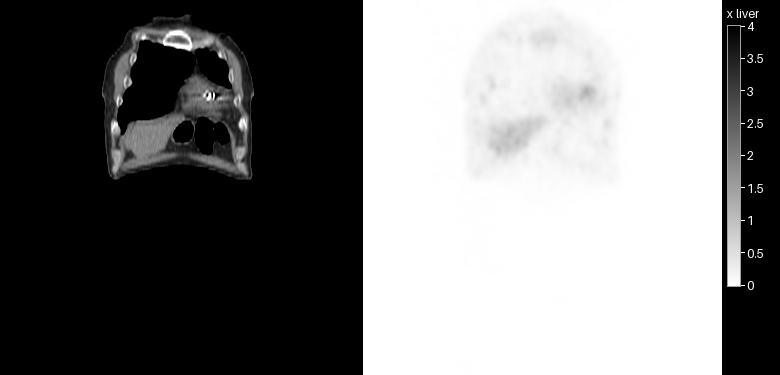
[18F]FDG PET/CT, coronal reformat; CT on the left, PET in inverted gray scale on the right.
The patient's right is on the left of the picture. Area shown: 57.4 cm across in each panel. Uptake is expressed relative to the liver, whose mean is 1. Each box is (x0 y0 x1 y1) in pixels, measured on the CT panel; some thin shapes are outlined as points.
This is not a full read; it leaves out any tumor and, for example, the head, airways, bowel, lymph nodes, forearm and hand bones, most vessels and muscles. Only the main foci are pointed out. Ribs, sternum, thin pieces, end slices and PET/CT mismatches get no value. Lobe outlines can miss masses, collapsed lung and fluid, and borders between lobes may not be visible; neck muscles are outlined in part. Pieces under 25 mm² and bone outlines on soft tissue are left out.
The plane lies in the front part of the trunk.
The liver is at (120 116 184 158), here 0.8 times the whole liver's mean. The right middle lobe is at (118 69 189 130), mean uptake 0.2 times the liver's. Left upper lobe (196 50 229 86): mean uptake 0.2 times the liver's. The right upper lobe is at (131 41 194 77), mean uptake 0.1 times the liver's. Stomach, (170 122 195 143), mean uptake 0.2 times the liver's. Right ventricle, (186 78 220 111), mean uptake 0.7 times the liver's. Sternum at (163 31 191 49). Right ribs at (137 31 143 36) and (130 56 136 61) and (124 78 130 86) and (117 97 121 105) and (111 122 114 130). The left ribs are at (220 53 225 58) and (228 72 232 80) and (234 97 239 105) and (242 119 246 127).